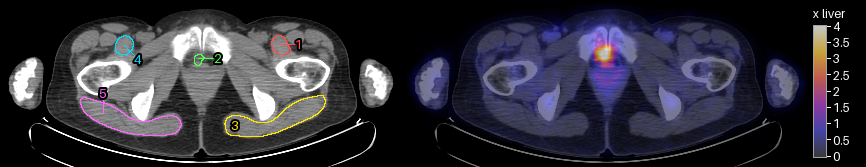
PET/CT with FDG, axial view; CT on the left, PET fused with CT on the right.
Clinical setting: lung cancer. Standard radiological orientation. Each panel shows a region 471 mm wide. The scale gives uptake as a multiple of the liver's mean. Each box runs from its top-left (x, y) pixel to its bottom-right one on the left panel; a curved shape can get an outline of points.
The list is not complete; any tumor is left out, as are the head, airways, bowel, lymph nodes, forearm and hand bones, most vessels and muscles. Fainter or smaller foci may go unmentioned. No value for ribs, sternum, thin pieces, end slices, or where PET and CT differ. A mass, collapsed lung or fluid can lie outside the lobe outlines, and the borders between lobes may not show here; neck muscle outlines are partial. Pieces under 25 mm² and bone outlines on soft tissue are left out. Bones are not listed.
Pelvic level.
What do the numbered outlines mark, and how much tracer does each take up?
1: left iliopsoas muscle, about 0.3 x liver
2: bladder
3: left gluteus maximus, about 0.2 x liver
4: right iliopsoas muscle, about 0.3 x liver
5: right gluteus maximus, about 0.2 x liver
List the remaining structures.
Left femoral artery: (261, 32) to (267, 39)
Right femoral artery: (136, 32) to (143, 38)
Left femoral vein: (251, 33) to (259, 40)
Right femoral vein: (142, 33) to (151, 40)